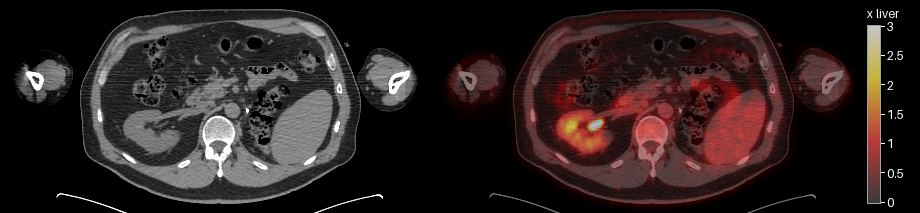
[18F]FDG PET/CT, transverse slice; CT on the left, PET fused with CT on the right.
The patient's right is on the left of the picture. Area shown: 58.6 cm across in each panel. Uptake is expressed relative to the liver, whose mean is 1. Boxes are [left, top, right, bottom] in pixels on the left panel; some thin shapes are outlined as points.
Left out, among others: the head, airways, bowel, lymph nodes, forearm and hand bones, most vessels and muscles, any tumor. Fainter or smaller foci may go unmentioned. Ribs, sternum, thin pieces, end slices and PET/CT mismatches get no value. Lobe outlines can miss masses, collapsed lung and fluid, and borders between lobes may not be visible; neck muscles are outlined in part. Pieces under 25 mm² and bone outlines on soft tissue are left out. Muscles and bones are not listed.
Abdominal level.
Anatomy and uptake:
- Right kidney: [123, 110, 181, 152]; mean uptake 1.4 times the liver's
- Pancreas: [202, 76, 224, 98]; mean uptake 0.5 times the liver's
- Spleen: [269, 88, 331, 164]; mean uptake 0.8 times the liver's
- Stomach: [243, 35, 266, 53] and [217, 37, 232, 54]; mean uptake 0.1 times the liver's
- Aorta: [224, 103, 239, 118]; mean uptake 0.7 times the liver's
- Inferior vena cava: [198, 100, 212, 107]
Increased uptake in or close to the right kidney lies at [134, 122, 141, 130] and [156, 119, 169, 130]; brightest of these: peak over 3 x liver, where the scale ends.